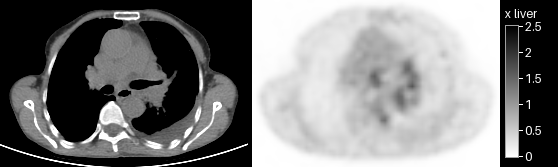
PET/CT with FDG, axial view; CT on the left, PET in inverted gray scale on the right.
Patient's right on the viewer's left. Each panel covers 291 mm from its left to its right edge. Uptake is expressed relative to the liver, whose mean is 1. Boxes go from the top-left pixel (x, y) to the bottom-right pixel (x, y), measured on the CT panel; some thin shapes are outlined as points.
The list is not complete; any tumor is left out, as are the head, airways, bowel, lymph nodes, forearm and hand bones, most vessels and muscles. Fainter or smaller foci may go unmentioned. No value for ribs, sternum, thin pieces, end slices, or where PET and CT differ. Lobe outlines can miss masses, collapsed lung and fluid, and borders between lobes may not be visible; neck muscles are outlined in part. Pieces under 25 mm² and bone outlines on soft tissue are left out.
Thoracic level.
Left lower lobe, (132, 94) to (195, 134), mean uptake 0.4 times the liver's. Right lower lobe (49, 91) to (114, 141): mean uptake 0.3 times the liver's. Left upper lobe (141, 22) to (197, 94): mean uptake 0.3 times the liver's. The right upper lobe is at (47, 19) to (121, 107), mean uptake 0.2 times the liver's. Aorta, (101, 31) to (128, 57) and (122, 96) to (145, 117), mean uptake 0.8 times the liver's. Pulmonary artery (91, 46) to (152, 85) and (150, 87) to (161, 98): mean uptake 0.9 times the liver's. The left deep back muscles are at (119, 141) to (141, 153). The right deep back muscles are at (88, 141) to (111, 154), mean uptake 0.3 times the liver's. Left scapula: (183, 102) to (220, 149). The right scapula is at (24, 100) to (56, 146). Sternum: (114, 12) to (139, 20). Vertebrae (parts of two levels): (103, 103) to (123, 124) and (100, 134) to (136, 145) and (113, 144) to (116, 150). The right ribs are at (48, 57) to (54, 73) and (43, 91) to (46, 102) and (45, 111) to (49, 120) and (86, 125) to (100, 141) and (50, 126) to (60, 138) and (61, 141) to (73, 147). The left ribs are at (199, 72) to (201, 90) and (195, 105) to (200, 121) and (124, 122) to (134, 134) and (184, 126) to (192, 136) and (169, 138) to (181, 148) and (145, 141) to (164, 149).
Focal uptake in the chest, left of the midline, next to the aorta and the left lower lobe, at (145, 93) to (150, 104): peak uptake 1.5 times the liver's mean.